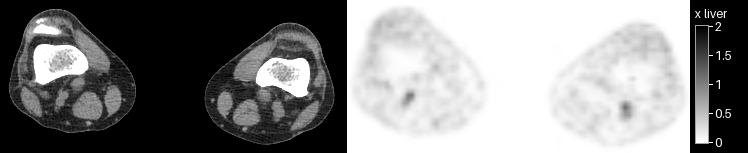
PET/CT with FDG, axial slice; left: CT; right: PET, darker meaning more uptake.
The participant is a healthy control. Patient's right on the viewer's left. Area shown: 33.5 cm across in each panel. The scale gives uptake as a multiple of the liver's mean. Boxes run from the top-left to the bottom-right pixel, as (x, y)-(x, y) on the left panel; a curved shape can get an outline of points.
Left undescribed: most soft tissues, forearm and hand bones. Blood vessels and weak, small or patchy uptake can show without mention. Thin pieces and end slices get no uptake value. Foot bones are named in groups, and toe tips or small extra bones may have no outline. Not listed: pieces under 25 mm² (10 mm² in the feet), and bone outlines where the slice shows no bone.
At or near the knees.
The left femur is at (256, 57)-(309, 97), mean uptake 0.1 times the liver's. Right femur (33, 44)-(88, 84): mean uptake 0.1 times the liver's. Right patella: (33, 19)-(60, 33).